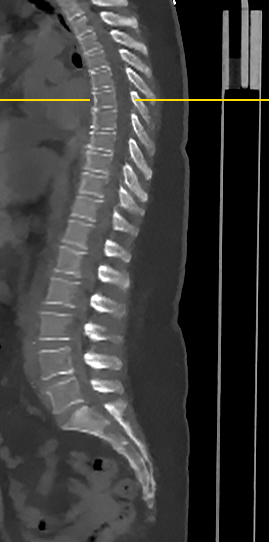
The yellow line on this side view shows where the following axial slice lies.
The line runs through the body of T6.
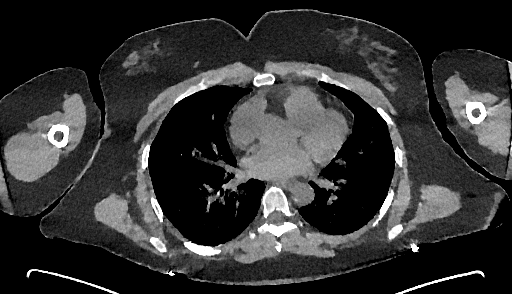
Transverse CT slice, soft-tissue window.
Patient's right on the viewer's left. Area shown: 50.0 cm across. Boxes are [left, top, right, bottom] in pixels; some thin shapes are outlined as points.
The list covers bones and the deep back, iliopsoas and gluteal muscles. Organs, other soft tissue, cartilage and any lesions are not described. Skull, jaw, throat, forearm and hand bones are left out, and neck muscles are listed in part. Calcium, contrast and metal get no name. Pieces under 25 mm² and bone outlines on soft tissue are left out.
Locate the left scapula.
At [390, 227, 400, 237].
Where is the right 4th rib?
At [141, 145, 148, 169].
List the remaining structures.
Sternum: [253, 73, 274, 86]
Left 5th rib: [395, 147, 400, 166]
Left deep back muscles: [283, 231, 317, 250]
Left humerus: [467, 101, 487, 123]
Left 6th rib: [372, 191, 393, 226]
Left 4th rib: [377, 108, 391, 122]
Right 5th rib: [151, 199, 162, 221]
Right 3rd rib: [174, 80, 205, 104]
Right deep back muscles: [243, 233, 274, 253]
Right humerus: [46, 124, 68, 148]
Right scapula: [152, 239, 165, 250]
Right 6th rib: [184, 242, 219, 255]
Left 3rd rib: [318, 74, 348, 89]
T6 vertebra: [262, 188, 291, 217] and [261, 224, 294, 237]